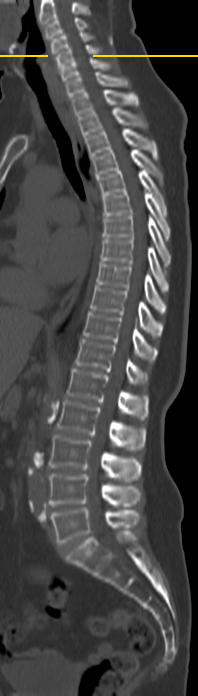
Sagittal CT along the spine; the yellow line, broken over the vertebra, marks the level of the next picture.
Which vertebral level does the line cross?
Level: C5.
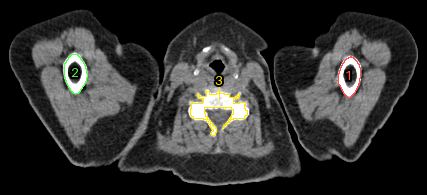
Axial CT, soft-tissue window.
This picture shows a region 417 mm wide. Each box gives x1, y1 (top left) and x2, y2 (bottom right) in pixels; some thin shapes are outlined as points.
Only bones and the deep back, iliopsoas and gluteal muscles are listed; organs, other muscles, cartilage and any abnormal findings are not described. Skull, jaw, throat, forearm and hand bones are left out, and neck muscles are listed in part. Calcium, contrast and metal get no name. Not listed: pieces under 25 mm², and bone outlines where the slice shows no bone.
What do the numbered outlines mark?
1: left humerus
2: right humerus
3: C5 vertebra